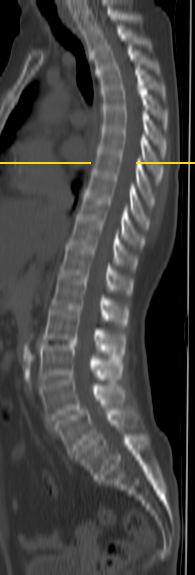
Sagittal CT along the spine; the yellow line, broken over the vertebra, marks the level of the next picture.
The line runs through the body of T8.
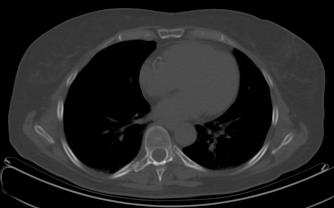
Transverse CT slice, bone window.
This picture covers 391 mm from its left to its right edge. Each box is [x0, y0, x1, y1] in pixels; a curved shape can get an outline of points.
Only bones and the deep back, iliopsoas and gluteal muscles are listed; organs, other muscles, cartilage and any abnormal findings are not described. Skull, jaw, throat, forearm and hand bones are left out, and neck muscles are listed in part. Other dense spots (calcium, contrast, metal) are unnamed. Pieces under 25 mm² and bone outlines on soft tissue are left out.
Labeled structures:
- Part of T7: [156, 167, 164, 179]
- T8: [135, 126, 177, 171]
- Left rib 4: [221, 36, 235, 46]
- Left rib 5: [263, 72, 272, 87]
- Left rib 6: [272, 107, 277, 126]
- Left rib 7: [235, 144, 267, 173]
- Left rib 8: outline 174,145 185,156 204,170 199,170 186,165 174,152
- Right rib 4: [100, 36, 120, 48]
- Right rib 5: [66, 72, 76, 86]
- Right rib 6: [57, 101, 62, 121]
- Right rib 7: [62, 141, 83, 169]
- Right rib 8: [111, 160, 136, 177]
- Sternum: [158, 29, 183, 38]
- Left scapula: [272, 133, 292, 153]
- Right scapula: [35, 125, 53, 143]
- Left paraspinal muscles: [164, 165, 194, 182]
- Right paraspinal muscles: [131, 168, 156, 184]